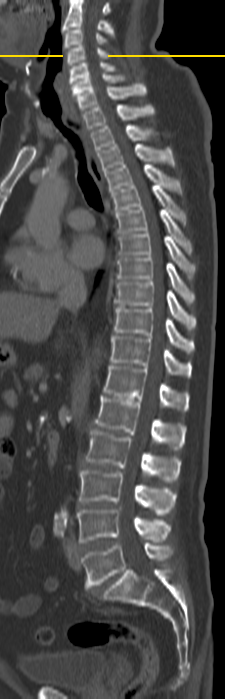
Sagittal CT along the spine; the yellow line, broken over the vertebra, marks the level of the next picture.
Level: C4.
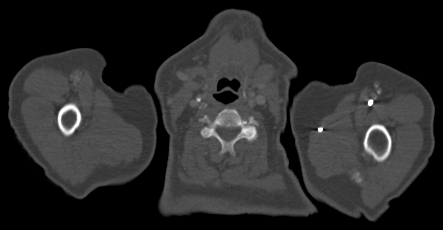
CT, axial slice, bone window.
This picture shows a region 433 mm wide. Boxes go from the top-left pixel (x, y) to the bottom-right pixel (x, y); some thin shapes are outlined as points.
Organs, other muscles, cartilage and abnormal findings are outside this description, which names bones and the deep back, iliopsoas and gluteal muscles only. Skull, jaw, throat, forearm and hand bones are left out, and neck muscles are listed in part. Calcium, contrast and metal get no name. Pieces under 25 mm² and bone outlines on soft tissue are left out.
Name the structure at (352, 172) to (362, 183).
Left scapula.
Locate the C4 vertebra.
Outline (224, 109) (237, 110) (241, 120) (246, 121) (245, 127) (254, 125) (248, 123) (250, 116) (258, 124) (253, 126) (257, 135) (255, 139) (241, 137) (233, 143) (235, 154) (221, 152) (221, 141) (215, 135) (204, 137) (201, 134) (201, 130) (204, 127) (209, 129) and (199, 115) to (209, 123).
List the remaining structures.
Right humerus: (57, 103) to (81, 136)
Left humerus: (363, 123) to (391, 163)